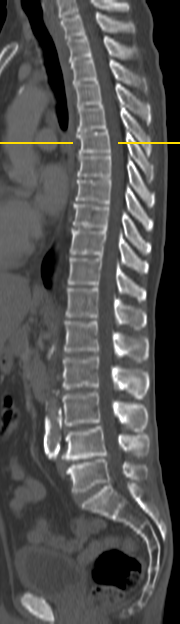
The yellow line on this side view shows where the following axial slice lies.
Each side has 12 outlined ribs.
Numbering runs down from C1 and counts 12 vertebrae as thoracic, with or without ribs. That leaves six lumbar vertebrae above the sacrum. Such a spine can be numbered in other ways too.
Level: T7.
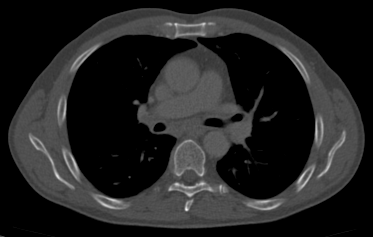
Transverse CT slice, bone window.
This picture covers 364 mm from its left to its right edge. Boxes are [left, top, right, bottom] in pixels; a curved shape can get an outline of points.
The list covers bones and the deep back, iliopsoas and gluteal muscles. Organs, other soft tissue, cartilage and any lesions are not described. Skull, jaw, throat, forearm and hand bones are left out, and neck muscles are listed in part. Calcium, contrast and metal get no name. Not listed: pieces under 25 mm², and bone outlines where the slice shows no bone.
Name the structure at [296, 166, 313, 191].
Left 6th rib.
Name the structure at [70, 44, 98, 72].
Right 4th rib.
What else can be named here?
Left scapula: [317, 131, 345, 177]
Left 4th rib: [281, 47, 309, 83]
Sternum: [173, 23, 206, 36]
Right 6th rib: [63, 149, 79, 182]
Right scapula: outline 30,134 42,142 60,176 73,188 56,177 48,157 30,141
Left 5th rib: [314, 116, 323, 148]
Right 5th rib: [57, 96, 66, 126]
T7 vertebra: [174, 140, 205, 176] and [168, 181, 220, 196]
Right 7th rib: [93, 195, 130, 208]
Left 7th rib: [244, 199, 281, 209] and [219, 184, 228, 193]
Left deep back muscles: [194, 195, 230, 215]
Right deep back muscles: [150, 193, 184, 214]
Part of T6: [185, 200, 193, 211]